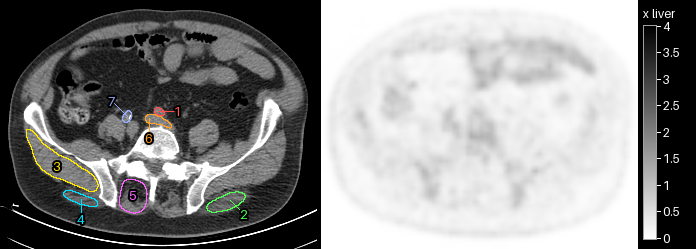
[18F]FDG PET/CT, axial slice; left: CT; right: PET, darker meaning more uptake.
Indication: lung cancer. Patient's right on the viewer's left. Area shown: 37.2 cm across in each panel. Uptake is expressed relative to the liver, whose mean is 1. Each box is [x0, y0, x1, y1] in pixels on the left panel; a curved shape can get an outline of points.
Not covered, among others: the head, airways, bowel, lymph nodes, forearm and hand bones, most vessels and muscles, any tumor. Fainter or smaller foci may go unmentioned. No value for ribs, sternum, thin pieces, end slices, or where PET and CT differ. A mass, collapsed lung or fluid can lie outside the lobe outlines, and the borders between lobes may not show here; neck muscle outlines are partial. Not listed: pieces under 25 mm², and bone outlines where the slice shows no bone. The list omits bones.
Pelvis.
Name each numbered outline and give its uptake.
1: left common iliac artery
2: left gluteus maximus, mean uptake 0.3 times the liver's
3: right gluteus medius, mean uptake 0.4 times the liver's
4: right gluteus maximus
5: right deep back muscles, mean uptake 0.4 times the liver's
6: left iliac vein
7: right iliac artery
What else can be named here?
Right common iliac vein: [126, 122, 137, 135]
Left deep back muscles: [158, 186, 183, 215]; mean uptake 0.3 times the liver's
Left gluteus medius: outline 278,130 284,138 283,152 275,171 269,177 217,193 208,191 215,180 259,153; mean uptake 0.3 times the liver's
Left iliacus: outline 258,115 261,117 259,136 250,148 222,163 213,164 207,159 217,149 232,147 245,140; mean uptake 0.4 times the liver's
Left psoas: [187, 121, 217, 149]; mean uptake 0.3 times the liver's
Right psoas: [99, 117, 124, 139]; mean uptake 0.4 times the liver's
Right iliacus: [64, 142, 101, 159]; mean uptake 0.4 times the liver's